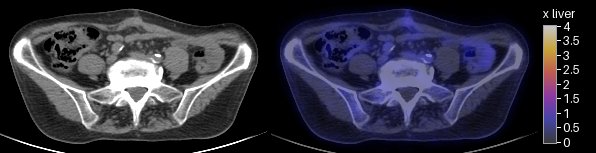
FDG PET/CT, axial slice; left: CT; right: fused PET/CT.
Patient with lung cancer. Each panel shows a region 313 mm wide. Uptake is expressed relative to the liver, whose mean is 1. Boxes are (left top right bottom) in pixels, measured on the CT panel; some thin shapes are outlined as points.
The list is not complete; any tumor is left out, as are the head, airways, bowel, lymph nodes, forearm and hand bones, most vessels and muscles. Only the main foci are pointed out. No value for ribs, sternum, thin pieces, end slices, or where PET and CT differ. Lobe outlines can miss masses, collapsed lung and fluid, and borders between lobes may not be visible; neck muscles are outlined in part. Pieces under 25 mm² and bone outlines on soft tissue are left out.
Pelvis.
Left iliac artery at (149 54 161 62). Right iliac artery at (112 43 123 53). Left iliac vein at (130 52 150 61). The right iliac vein is at (107 53 116 62). The left paraspinal muscles are at (142 110 171 131), about 0.3 x liver. The right paraspinal muscles are at (97 109 131 132), about 0.3 x liver. Left gluteus medius, outline 233,73 238,74 223,91 201,111 191,114 194,102 204,91, about 0.3 x liver. The right gluteus medius is at outline 30,71 53,83 72,101 77,111 75,119 66,116 55,106 30,77, about 0.3 x liver. Left psoas muscle (163 48 186 75): about 0.3 x liver. Left iliacus muscle: (189 75 210 85). Right psoas muscle (78 55 103 75): about 0.3 x liver. Right iliacus muscle: (57 76 75 85). Left iliac bone outline 244,44 250,51 247,67 204,89 194,99 185,120 180,124 174,113 184,92 206,83 222,72 234,59 239,46: about 0.4 x liver. Right iliac bone outline 24,38 29,40 36,61 47,73 84,92 91,110 97,116 88,128 83,124 76,104 60,86 16,59 14,48: about 0.5 x liver. The sacrum is at (88 73 181 118), about 0.5 x liver. The vertebra is at (112 60 153 73).